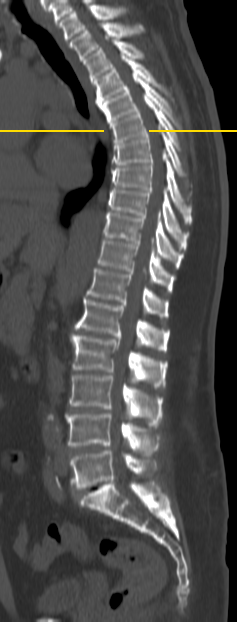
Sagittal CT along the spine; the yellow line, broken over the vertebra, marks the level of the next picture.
The line crosses the T6 vertebral body.
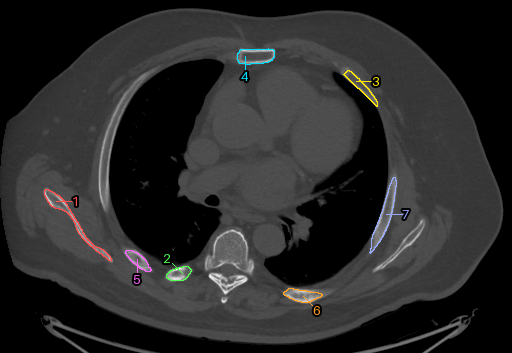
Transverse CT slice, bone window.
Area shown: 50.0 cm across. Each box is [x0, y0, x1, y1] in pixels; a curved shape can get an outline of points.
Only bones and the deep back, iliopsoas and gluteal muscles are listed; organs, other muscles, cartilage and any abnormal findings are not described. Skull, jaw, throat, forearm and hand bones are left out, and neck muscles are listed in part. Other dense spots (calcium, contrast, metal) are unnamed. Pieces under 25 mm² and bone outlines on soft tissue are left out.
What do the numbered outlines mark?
1: right scapula
2: right 6th rib
3: left 4th rib
4: sternum
5: right 5th rib
6: left 6th rib
7: left 5th rib
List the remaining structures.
Part of T5: [221, 296, 227, 302]
T6 vertebra: [211, 229, 247, 271] and [209, 274, 247, 293]
Part of T7: [235, 275, 243, 278]
Left 7th rib: [248, 266, 253, 275]
Right 4th rib: outline 148,72 125,103 114,130 108,159 108,205 104,211 98,189 98,172 106,131 123,95
Left scapula: outline 421,220 424,220 424,226 415,240 385,266 374,270 397,249
Left deep back muscles: [231, 286, 272, 309]
Right deep back muscles: [176, 282, 218, 303]